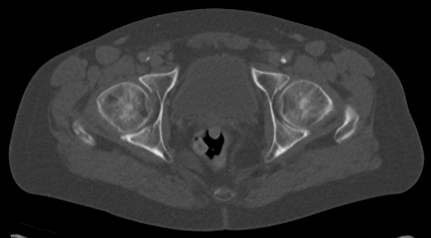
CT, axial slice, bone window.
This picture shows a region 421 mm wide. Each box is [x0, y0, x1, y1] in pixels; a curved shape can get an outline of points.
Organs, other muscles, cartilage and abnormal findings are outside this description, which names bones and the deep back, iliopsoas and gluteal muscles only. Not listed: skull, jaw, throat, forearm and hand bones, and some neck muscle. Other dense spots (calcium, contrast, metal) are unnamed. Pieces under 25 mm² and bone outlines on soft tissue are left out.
The slice passes through the pelvis.
[{"structure": "left pelvic bone around the acetabulum", "location": "outline 250,67 288,75 288,82 275,92 274,108 280,110 290,123 309,130 303,139 269,162 264,157 272,146 272,115 266,94 253,82"}, {"structure": "right pelvic bone around the acetabulum", "location": "outline 175,67 178,67 177,80 166,94 161,112 161,139 171,155 164,160 121,139 121,135 124,130 148,126 153,119 150,110 155,97 139,82 139,77 169,72"}, {"structure": "coccyx or lowest sacrum", "location": "[215, 187, 232, 199]"}, {"structure": "left femur", "location": "[279, 79, 359, 142]"}, {"structure": "right femur", "location": "[95, 81, 152, 133] and [73, 118, 93, 145]"}, {"structure": "left gluteus maximus", "location": "[247, 135, 374, 205]"}, {"structure": "right gluteus maximus", "location": "[62, 143, 197, 206]"}, {"structure": "right gluteus medius", "location": "[52, 98, 78, 137]"}, {"structure": "left iliopsoas muscle", "location": "[292, 55, 318, 74]"}, {"structure": "right iliopsoas muscle", "location": "[107, 58, 135, 74]"}]